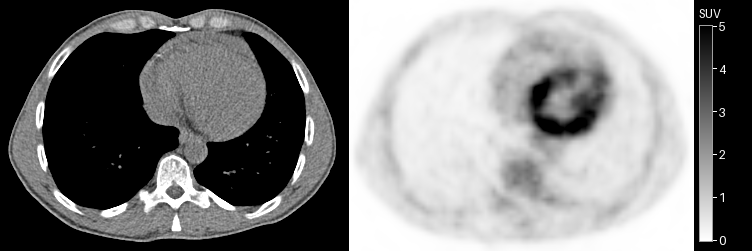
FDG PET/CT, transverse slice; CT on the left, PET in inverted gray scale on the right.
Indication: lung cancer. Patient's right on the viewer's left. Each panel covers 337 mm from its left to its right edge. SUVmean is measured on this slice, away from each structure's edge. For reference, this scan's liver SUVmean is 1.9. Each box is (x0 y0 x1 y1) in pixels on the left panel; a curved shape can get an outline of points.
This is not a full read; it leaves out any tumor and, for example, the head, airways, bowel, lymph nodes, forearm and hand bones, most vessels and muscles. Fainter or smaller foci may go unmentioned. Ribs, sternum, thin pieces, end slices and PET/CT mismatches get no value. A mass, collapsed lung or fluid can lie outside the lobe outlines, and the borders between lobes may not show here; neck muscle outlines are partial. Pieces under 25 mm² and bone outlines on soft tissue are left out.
Thoracic level.
Anatomy and uptake:
Left lower lobe: (194 107 304 206); SUVmean 0.6, well below the liver
Right lower lobe: (43 81 177 207); SUVmean 0.4, well below the liver
Right middle lobe: (52 30 173 103); SUVmean 0.3, well below the liver
Left upper lobe: (245 33 304 112); SUVmean 0.5, well below the liver
Myocardium: outline 235,59 250,59 264,71 267,81 264,110 250,129 236,137 212,137 192,115 189,91 206,74; SUVmean 3.5, above the liver
Right atrium: (138 62 185 115); SUVmean 1.6, below the liver
Left ventricle: (195 65 259 129); SUVmean 3.1, above the liver
Right ventricle: (165 42 247 90); SUVmean 1.6, below the liver
Aorta: (185 139 207 164); SUVmean 1.6, below the liver
Inferior vena cava: (146 108 171 124)
Left deep back muscles: (182 205 233 230); SUVmean 0.8
Right deep back muscles: (117 207 170 230); SUVmean 0.7
Sternum: (164 26 186 30)
Vertebrae (parts of two levels): (143 156 209 211) and (172 216 180 231); SUVmean 2.2
Right ribs: (48 50 68 77) and (37 104 44 127) and (38 145 47 170) and (55 191 82 214) and (139 191 147 199) and (103 202 127 216)
Left ribs: (294 64 308 92) and (305 118 313 144) and (292 156 304 183) and (203 190 234 209) and (246 198 279 218)